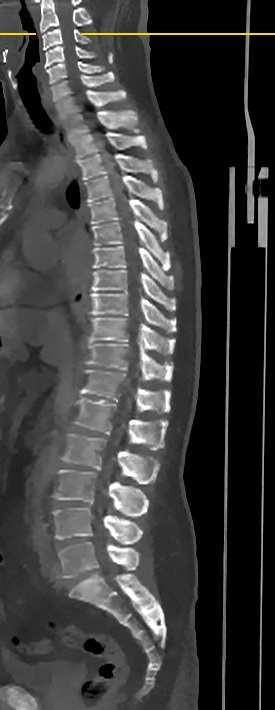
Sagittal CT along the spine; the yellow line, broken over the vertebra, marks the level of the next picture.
The line crosses the C3 vertebral body.
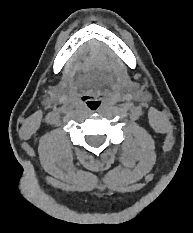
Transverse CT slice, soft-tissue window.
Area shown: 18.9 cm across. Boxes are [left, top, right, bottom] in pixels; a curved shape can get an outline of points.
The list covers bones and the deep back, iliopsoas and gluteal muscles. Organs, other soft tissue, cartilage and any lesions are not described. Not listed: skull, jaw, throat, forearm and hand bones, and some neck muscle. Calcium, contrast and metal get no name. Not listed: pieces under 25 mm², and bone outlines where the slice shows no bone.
| Structure | Location |
|---|---|
| C3 vertebra | [64, 117, 126, 157] |